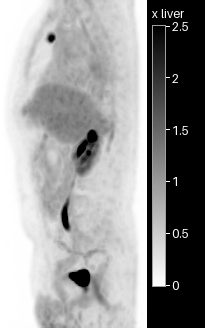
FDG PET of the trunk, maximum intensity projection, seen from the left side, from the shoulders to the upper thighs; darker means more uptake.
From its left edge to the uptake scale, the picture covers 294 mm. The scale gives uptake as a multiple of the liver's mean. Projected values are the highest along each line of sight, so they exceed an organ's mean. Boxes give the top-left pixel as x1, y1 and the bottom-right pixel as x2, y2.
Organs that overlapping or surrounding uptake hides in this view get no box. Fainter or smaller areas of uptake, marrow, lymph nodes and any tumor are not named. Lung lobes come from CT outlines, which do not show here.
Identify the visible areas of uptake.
From top to bottom:
Liver: x1=19 y1=82 x2=112 y2=148; projected value about 1.1 x the liver's mean
Urinary bladder: x1=61 y1=267 x2=93 y2=290; peak over 2.5 x liver, where the scale ends
Kidney region: x1=64 y1=127 x2=102 y2=183; peak over 2.5 x liver, where the scale ends
Focal uptake at the level of the chest, at x1=46 y1=32 x2=55 y2=43: peak over 2.5 x liver, where the scale ends.
Further areas of uptake project over the abdomen or pelvis at x1=60 y1=202 x2=69 y2=230; peak over 2.5 x liver, where the scale ends.